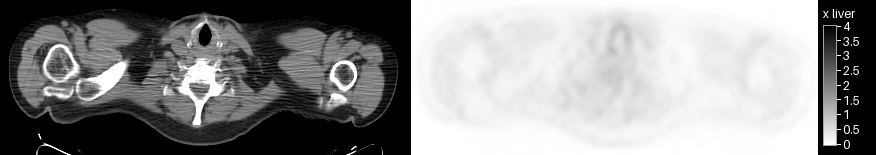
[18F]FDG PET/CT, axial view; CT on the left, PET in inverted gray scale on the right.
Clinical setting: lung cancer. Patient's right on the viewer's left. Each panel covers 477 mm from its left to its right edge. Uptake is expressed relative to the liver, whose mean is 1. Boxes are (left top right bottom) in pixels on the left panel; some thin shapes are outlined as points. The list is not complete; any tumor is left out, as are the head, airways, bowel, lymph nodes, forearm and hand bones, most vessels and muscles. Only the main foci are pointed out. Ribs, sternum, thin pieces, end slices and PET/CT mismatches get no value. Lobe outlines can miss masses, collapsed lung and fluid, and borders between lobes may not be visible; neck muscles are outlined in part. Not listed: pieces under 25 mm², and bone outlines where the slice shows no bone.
Level of the lower cervical spine.
[{"structure": "left deep back muscles (part)", "location": "(205 97 230 120)", "uptake": "mean uptake 0.5 times the liver's"}, {"structure": "right deep back muscles (part)", "location": "(167 94 192 117)", "uptake": "mean uptake 0.5 times the liver's"}, {"structure": "right clavicle", "location": "(76 63 124 98)", "uptake": "mean uptake 0.2 times the liver's"}, {"structure": "left humerus", "location": "(330 60 356 91)", "uptake": "mean uptake 0.1 times the liver's"}, {"structure": "right humerus", "location": "(43 44 78 84)", "uptake": "mean uptake 0.1 times the liver's"}, {"structure": "left scapula", "location": "(332 93 345 102)"}, {"structure": "right scapula", "location": "(44 83 72 97)"}, {"structure": "vertebrae (parts of three levels)", "location": "outline 200,60 212,67 216,65 224,73 220,76 216,69 212,72 201,73 188,68 181,68 178,64 180,63 186,68 190,68 and outline 188,72 211,73 222,79 228,78 223,89 203,103 198,124 193,123 196,115 194,101 188,94 177,89 178,84 172,78 and (163 86 172 94) and (225 90 233 95)"}]